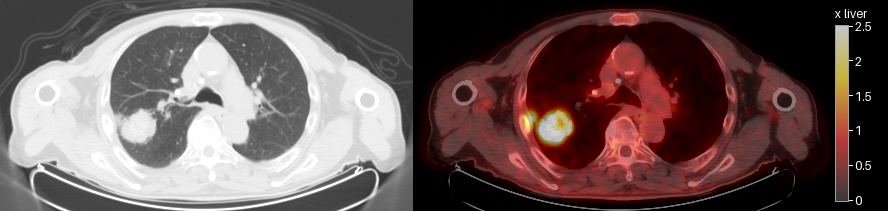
[18F]FDG PET/CT, transverse slice (lung window); CT on the left, PET fused with CT on the right.
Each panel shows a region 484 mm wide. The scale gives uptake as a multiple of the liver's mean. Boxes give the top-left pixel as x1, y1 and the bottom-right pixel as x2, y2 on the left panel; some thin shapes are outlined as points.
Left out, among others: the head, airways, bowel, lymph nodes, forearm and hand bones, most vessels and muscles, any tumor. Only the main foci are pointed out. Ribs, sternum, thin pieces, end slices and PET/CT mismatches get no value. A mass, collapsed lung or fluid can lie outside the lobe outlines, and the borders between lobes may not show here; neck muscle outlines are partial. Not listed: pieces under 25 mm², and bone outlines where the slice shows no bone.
Thoracic level.
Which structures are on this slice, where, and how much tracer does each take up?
The lower lobe of the left lung is at x1=232 y1=132 x2=288 y2=162, about 0.3 x liver. Lower lobe of the right lung, outline 196,107 201,109 189,124 185,136 187,144 178,158 160,168 138,162, about 0.4 x liver. Upper lobe of the left lung x1=211 y1=23 x2=309 y2=148: about 0.2 x liver. The upper lobe of the right lung is at x1=109 y1=26 x2=208 y2=161, about 0.3 x liver. Aorta x1=196 y1=44 x2=226 y2=73 and x1=223 y1=113 x2=248 y2=141: about 0.7 x liver. Pulmonary artery, x1=225 y1=75 x2=250 y2=116, about 0.7 x liver. Left paraspinal muscles, x1=216 y1=164 x2=242 y2=181, about 0.4 x liver. The right paraspinal muscles are at x1=177 y1=166 x2=207 y2=183, about 0.5 x liver. Left humerus x1=356 y1=88 x2=378 y2=110: about 0.1 x liver. Right humerus x1=35 y1=80 x2=59 y2=105: about 0.2 x liver. Left scapula: outline 312,153 316,156 316,161 313,165 292,174 278,185 272,185 271,183 273,181 281,181 295,171. The right scapula is at outline 96,152 99,152 126,180 136,183 140,187 136,189 130,186 110,169 97,164 92,155. The sternum is at x1=193 y1=13 x2=222 y2=25. Vertebrae (parts of two levels): x1=192 y1=117 x2=220 y2=138 and x1=182 y1=137 x2=236 y2=169 and x1=209 y1=171 x2=214 y2=180. Right ribs: x1=111 y1=40 x2=131 y2=66 and x1=102 y1=81 x2=108 y2=103 and x1=103 y1=116 x2=112 y2=136 and x1=180 y1=140 x2=195 y2=160 and outline 113,145 135,163 134,170 143,177 137,175 121,161. The left ribs are at x1=289 y1=44 x2=306 y2=68 and x1=309 y1=85 x2=317 y2=100 and x1=306 y1=115 x2=315 y2=132 and x1=222 y1=140 x2=238 y2=159 and x1=272 y1=150 x2=297 y2=169.
Increased uptake in the right lung field, in or next to the upper lobe of the right lung covers x1=108 y1=109 x2=156 y2=145 (peak above the display maximum of 2.5 x liver).